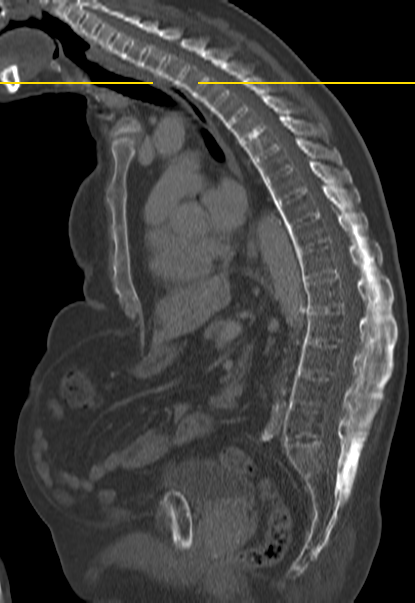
The yellow line on this side view shows where the following axial slice lies.
The slice is at T3.
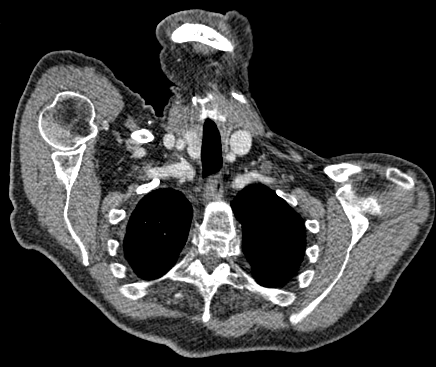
Transverse CT slice, soft-tissue window.
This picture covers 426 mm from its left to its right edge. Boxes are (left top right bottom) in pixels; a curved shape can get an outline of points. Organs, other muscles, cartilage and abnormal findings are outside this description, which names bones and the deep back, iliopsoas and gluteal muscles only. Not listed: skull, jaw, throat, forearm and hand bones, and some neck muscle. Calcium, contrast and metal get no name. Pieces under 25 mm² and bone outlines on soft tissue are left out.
The part of T2 is at (205 201 231 209). The T3 vertebra is at (201 210 234 239). Part of T4 at (199 235 227 256). The part of T5 is at outline 196,260 208,275 224,263 229,267 228,272 240,278 240,288 226,282 217,286 207,306 207,320 202,319 205,298 201,289 195,283 175,280 178,273 189,269. The left clavicle is at (324 164 361 183). Right clavicle: (131 130 153 142). The right humerus is at (38 92 97 150). Left scapula: outline 342,183 353,184 357,197 377,199 382,213 371,220 353,245 341,275 330,290 295,324 294,314 333,282 346,258 351,226 337,196 and (387 169 413 196). Right scapula: outline 82,144 85,148 69,192 66,215 86,249 86,264 64,218 66,190 56,177 52,158 57,150 69,151. The left paraspinal muscles are at (213 287 246 319). Right paraspinal muscles at (170 284 201 314). Right ribs at (138 180 158 192) and (110 210 124 223) and (108 240 118 254) and (112 263 124 277) and (156 264 182 280) and (122 281 151 299). Left ribs: (276 190 295 205) and (305 220 317 232) and (305 246 317 262) and (299 270 312 286) and outline 232,274 243,274 259,286 288,292 294,295 294,299 286,305 279,305 258,291 241,286 243,280 239,276 231,278.